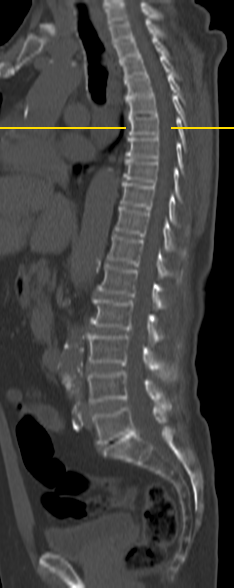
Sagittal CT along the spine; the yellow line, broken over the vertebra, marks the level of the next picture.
The line runs through the body of T7.
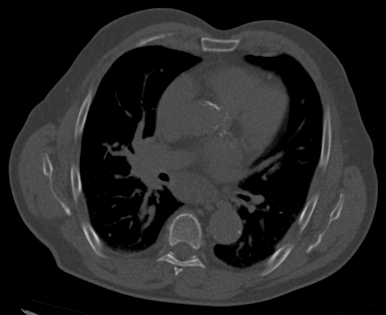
CT, axial slice, bone window.
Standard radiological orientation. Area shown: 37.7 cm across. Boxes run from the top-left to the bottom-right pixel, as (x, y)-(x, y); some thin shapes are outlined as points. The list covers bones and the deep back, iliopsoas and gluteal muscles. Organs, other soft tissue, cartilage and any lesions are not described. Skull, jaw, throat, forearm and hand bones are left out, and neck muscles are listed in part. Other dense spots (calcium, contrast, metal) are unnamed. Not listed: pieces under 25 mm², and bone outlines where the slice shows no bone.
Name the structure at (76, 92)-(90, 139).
Right 5th rib.
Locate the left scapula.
At (308, 195)-(343, 250).
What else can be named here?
Left 7th rib: outline (285, 244) (291, 245) (286, 256) (270, 271) (260, 275) (267, 268) (267, 261)
T7 vertebra: (169, 214)-(200, 248) and (157, 254)-(205, 267)
Left 6th rib: (298, 195)-(316, 231)
Left deep back muscles: (181, 269)-(227, 292)
Sternum: (201, 37)-(239, 51)
Right 4th rib: (135, 42)-(143, 47)
Right scapula: outline (44, 155) (47, 155) (52, 166) (51, 181) (54, 183) (53, 192) (67, 206) (69, 214) (50, 190) (50, 180) (43, 172)
Right 6th rib: (72, 165)-(80, 201)
Left 5th rib: (319, 111)-(330, 170)
Right deep back muscles: (131, 263)-(171, 282)
Part of T6: (174, 266)-(182, 273)
Right 7th rib: (84, 223)-(105, 256)